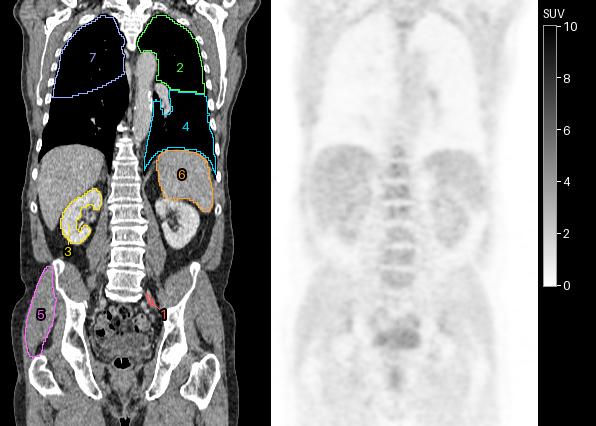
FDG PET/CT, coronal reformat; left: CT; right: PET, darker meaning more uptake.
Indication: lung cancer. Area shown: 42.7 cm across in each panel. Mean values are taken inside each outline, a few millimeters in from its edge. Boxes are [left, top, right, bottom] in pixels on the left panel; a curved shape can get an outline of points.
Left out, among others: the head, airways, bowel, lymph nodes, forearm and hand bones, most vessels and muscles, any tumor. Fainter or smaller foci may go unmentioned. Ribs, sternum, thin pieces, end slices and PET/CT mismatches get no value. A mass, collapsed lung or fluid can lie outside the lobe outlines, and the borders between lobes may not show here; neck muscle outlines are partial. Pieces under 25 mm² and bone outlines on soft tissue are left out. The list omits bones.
The plane lies in the back part of the trunk.
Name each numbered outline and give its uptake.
1: left iliac vein
2: upper lobe of the left lung, mean SUV 0.4
3: right kidney, mean SUV 1.9
4: lower lobe of the left lung, mean SUV 0.4
5: right gluteus medius, mean SUV 1.3
6: spleen, mean SUV 1.8
7: upper lobe of the right lung, mean SUV 0.4
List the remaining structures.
Right adrenal: [101, 175, 104, 181]
Left kidney: [155, 197, 198, 249]; mean SUV 1.7
Liver: [37, 145, 102, 230]; mean SUV 2.0
Lower lobe of the right lung: [38, 75, 127, 168]; mean SUV 0.4
Aorta: [132, 53, 155, 140]; mean SUV 1.3
Pulmonary artery: [156, 84, 168, 104]
Left gluteus medius: [192, 270, 221, 348]; mean SUV 1.3
Left gluteus minimus: [183, 304, 199, 350]; mean SUV 1.3
Right gluteus minimus: [46, 304, 64, 354]; mean SUV 1.4
Left psoas muscle: [144, 201, 163, 275]; mean SUV 1.0
Left iliopsoas muscle: [159, 274, 190, 305]; mean SUV 1.0
Right psoas muscle: [87, 203, 108, 273]; mean SUV 0.9
Right iliopsoas muscle: [62, 265, 87, 299]; mean SUV 1.1
There is increased uptake at [131, 334, 134, 335] (SUV up to 4.1 here).